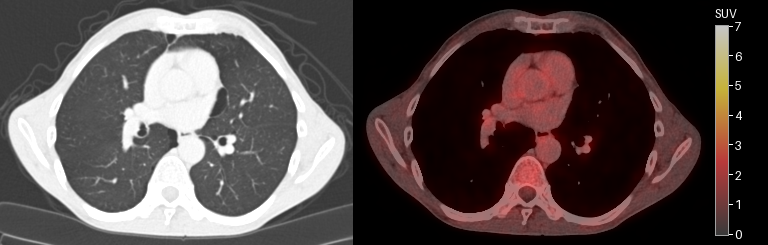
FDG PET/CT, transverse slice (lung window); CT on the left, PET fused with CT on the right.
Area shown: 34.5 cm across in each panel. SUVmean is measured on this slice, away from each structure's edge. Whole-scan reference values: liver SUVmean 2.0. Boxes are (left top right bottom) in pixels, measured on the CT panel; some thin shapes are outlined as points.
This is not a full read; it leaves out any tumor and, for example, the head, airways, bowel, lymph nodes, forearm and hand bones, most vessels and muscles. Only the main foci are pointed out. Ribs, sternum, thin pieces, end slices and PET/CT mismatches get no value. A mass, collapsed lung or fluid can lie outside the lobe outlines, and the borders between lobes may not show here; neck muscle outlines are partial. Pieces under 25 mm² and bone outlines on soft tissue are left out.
Thoracic level.
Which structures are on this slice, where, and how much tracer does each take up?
Outlined structures:
- Left lower lobe: (189 124 296 216); SUVmean 0.4, well below the liver
- Right lower lobe: (62 123 178 211); SUVmean 0.4, well below the liver
- Right middle lobe: (94 84 144 133)
- Left upper lobe: (172 32 296 134); SUVmean 0.4, well below the liver
- Right upper lobe: (55 29 174 160); SUVmean 0.3, well below the liver
- Left atrium: (165 103 201 126); SUVmean 1.5, below the liver
- Right atrium: (145 60 164 91); SUVmean 1.3, below the liver
- Aorta: (160 69 191 99) and (179 137 204 163); SUVmean 1.5, below the liver
- Junction of the right ventricular outflow tract and the main pulmonary artery: (182 50 218 91); SUVmean 1.5, below the liver
- Left deep back muscles: (172 210 207 231); SUVmean 0.8
- Right deep back muscles: (139 210 164 228); SUVmean 0.9
- Left scapula: outline 331,138 333,138 334,142 329,151 303,180 296,182 299,177 312,167 320,149
- Right scapula: outline 19,119 24,120 29,126 35,144 48,166 44,165 35,154 19,128
- Sternum: (167 18 202 33)
- Vertebrae (parts of two levels): outline 166,157 178,158 185,167 188,183 184,196 198,212 199,219 194,219 181,203 166,205 160,202 142,216 157,194 152,175 and (165 209 174 220); SUVmean 2.1
- Right ribs: (72 46 101 77) and (51 95 61 116) and (48 127 54 146) and (55 161 65 188) and outline 150,183 154,189 151,200 131,219 97,219 86,208 91,207 106,214 125,212 143,200
- Left ribs: (255 46 285 77) and (292 94 304 111) and (297 121 305 137) and (288 152 299 176) and outline 190,185 200,205 219,217 244,217 271,197 271,202 250,222 232,225 212,221 202,216 191,203 186,193